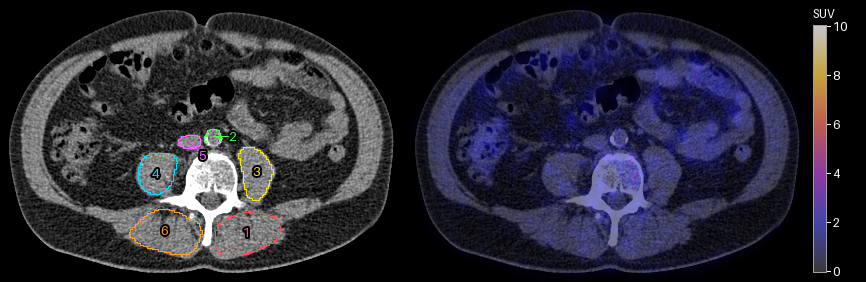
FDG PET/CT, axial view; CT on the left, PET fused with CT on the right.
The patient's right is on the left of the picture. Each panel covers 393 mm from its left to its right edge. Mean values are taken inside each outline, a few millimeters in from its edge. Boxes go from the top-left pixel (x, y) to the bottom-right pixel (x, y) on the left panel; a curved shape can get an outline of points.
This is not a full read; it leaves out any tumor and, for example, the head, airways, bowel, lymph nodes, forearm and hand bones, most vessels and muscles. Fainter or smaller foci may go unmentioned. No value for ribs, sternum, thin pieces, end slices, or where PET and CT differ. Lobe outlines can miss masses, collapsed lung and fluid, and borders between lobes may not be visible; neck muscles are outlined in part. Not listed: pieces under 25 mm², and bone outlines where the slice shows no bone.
Abdominal level.
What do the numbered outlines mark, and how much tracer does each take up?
1: left deep back muscles, SUVmean 0.9
2: aorta, SUVmean 1.3
3: left psoas, SUVmean 1.1
4: right psoas, SUVmean 0.9
5: inferior vena cava, SUVmean 1.3
6: right deep back muscles, SUVmean 0.8
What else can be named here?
Vertebra: outline (201, 155) (222, 155) (233, 162) (236, 197) (242, 203) (242, 206) (232, 206) (229, 211) (214, 216) (208, 245) (203, 243) (206, 219) (202, 212) (186, 205) (161, 202) (183, 194) (187, 172) (194, 159); SUVmean 1.5